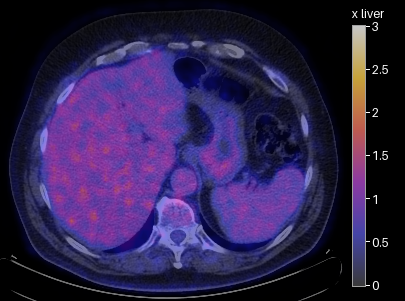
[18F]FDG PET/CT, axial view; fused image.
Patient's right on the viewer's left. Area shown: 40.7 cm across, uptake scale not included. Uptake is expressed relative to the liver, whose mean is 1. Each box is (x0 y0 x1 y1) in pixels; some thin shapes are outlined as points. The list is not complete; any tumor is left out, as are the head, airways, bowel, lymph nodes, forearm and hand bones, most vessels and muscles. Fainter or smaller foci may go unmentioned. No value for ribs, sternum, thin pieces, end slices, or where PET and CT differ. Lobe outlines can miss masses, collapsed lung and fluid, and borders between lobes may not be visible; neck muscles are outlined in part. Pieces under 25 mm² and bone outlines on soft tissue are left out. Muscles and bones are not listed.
Level of the lung bases and upper abdomen.
The liver is at (43 53 189 249), mean uptake on this slice 1.0 times the whole liver's mean. The left lower lobe is at outline 201,219 210,231 227,243 240,246 258,245 248,249 226,248 208,235. The right lower lobe is at outline 150,215 152,215 151,231 139,245 134,248 112,251 117,250 119,246 134,237 143,228. Spleen (210 168 303 242): mean uptake 0.9 times the liver's. The stomach is at (173 56 247 185), mean uptake 0.7 times the liver's. Aorta (171 168 197 195): mean uptake 1.0 times the liver's. The inferior vena cava is at (150 159 171 173), mean uptake 1.0 times the liver's. The portal and splenic vein is at (125 115 142 140) and (245 177 248 182).